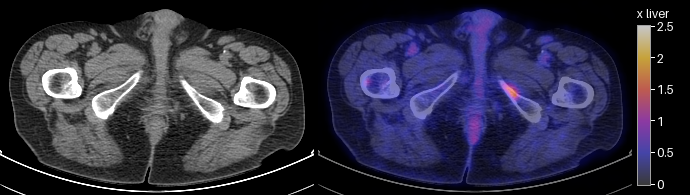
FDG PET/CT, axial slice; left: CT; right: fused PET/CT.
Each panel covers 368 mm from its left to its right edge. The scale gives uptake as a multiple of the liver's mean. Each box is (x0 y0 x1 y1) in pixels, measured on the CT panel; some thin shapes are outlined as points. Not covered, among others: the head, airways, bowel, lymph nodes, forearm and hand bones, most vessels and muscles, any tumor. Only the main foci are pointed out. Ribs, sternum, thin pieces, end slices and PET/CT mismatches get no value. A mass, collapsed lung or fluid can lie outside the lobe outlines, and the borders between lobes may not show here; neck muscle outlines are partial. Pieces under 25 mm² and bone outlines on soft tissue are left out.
Pelvic level.
| Structure | Location | Uptake |
|---|---|---|
| left gluteus maximus | (186 121 267 170) | mean uptake 0.3 times the liver's |
| right gluteus maximus | (50 116 119 164) | mean uptake 0.3 times the liver's |
| left inferior pubic (ischiopubic) ramus and ischium | outline 181,80 199,94 221,105 223,115 219,122 214,123 205,116 182,86 | mean uptake 0.3 times the liver's |
| right inferior pubic (ischiopubic) ramus and ischium | outline 137,72 140,72 137,82 116,103 113,111 106,118 98,117 92,107 93,98 122,85 | mean uptake 0.4 times the liver's |
| left femur | (234 77 275 108) | mean uptake 0.3 times the liver's |
| right femur | (42 67 80 98) | mean uptake 0.5 times the liver's |